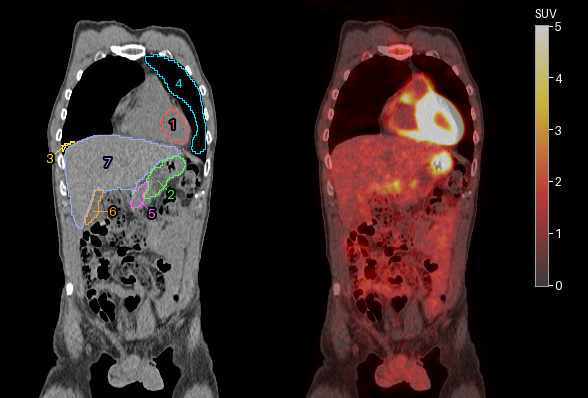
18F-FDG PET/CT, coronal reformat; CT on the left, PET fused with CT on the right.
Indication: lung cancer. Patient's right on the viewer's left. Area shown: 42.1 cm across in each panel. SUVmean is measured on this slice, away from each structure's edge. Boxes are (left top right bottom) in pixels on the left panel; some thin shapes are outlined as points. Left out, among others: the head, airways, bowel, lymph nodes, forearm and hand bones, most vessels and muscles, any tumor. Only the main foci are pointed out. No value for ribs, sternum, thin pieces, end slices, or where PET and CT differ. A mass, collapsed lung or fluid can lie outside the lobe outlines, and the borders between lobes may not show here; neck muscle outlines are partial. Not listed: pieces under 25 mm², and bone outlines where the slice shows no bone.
The plane lies in the front part of the trunk.
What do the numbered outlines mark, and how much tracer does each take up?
1: left ventricle, above SUV 5, the top of the scale
2: stomach, SUVmean 2.9
3: right lower lobe
4: left upper lobe, SUVmean 0.4
5: pancreas
6: gallbladder, SUVmean 1.8
7: liver, SUVmean 1.5
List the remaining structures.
Left lower lobe: (200 150 205 157)
Right middle lobe: (61 98 119 144); SUVmean 0.4
Right upper lobe: (70 56 142 102); SUVmean 0.4
Myocardium: outline 160,103 173,103 186,116 191,128 190,138 186,144 171,144 164,140 154,129 151,123 151,113; above SUV 5, the top of the scale
Right atrium: (113 98 127 117); SUVmean 1.5
Right ventricle: (122 81 169 140); SUVmean 2.8
Pulmonary artery: (150 79 154 80)
Right iliopsoas: (79 312 81 324)
Right ilium: (66 282 72 294)
Sternum: (118 43 144 59)
Right ribs: (94 51 103 59) and (76 71 81 80) and (65 90 70 98) and (61 109 65 119) and (56 130 61 140) and (57 154 63 166) and (59 180 64 194)
Left ribs: (162 51 171 57) and (185 66 191 74) and (199 84 205 95) and (204 109 208 119) and (207 131 210 144) and (205 158 208 174)